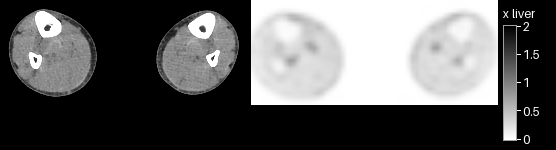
PET/CT with FDG, transverse slice; CT on the left, PET in inverted gray scale on the right.
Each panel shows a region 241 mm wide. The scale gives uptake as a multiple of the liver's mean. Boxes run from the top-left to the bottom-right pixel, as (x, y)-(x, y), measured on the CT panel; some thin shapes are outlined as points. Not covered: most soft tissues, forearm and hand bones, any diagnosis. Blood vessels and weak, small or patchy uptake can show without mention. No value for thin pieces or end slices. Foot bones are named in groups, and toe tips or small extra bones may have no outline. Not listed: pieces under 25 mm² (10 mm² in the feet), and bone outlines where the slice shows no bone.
Lower legs.
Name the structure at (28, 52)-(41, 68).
Right fibula.
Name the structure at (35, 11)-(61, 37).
Right tibia, mean uptake 0.3 times the liver's.
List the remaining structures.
Left tibia: (188, 13)-(215, 38); mean uptake 0.2 times the liver's
Left fibula: (206, 50)-(219, 66)